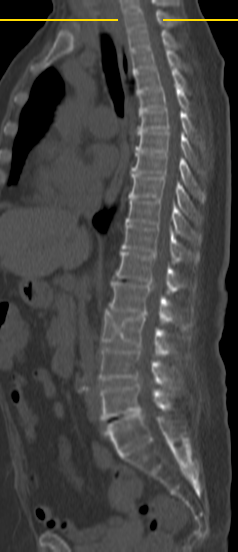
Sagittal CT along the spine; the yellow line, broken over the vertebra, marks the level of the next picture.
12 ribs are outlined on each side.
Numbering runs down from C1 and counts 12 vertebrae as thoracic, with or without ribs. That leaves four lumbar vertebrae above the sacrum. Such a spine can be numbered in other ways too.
Level: T1.
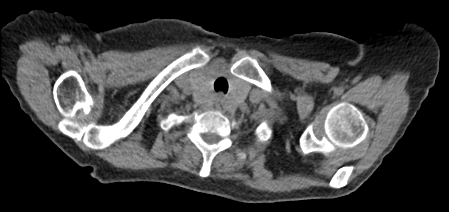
CT, axial slice, soft-tissue window.
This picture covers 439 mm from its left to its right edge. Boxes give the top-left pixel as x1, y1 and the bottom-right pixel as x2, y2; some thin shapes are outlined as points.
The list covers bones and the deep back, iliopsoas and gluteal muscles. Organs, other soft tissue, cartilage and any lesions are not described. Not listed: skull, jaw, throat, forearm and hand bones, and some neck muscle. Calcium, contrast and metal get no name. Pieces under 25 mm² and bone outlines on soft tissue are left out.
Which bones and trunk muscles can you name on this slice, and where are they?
T1 vertebra at x1=188 y1=111 x2=231 y2=175. The left 1st rib is at x1=255 y1=122 x2=271 y2=140. The right 1st rib is at x1=161 y1=114 x2=181 y2=129. Left clavicle: x1=231 y1=56 x2=270 y2=90. The right clavicle is at outline 195,48 207,56 207,62 173,78 154,97 128,134 102,148 84,143 89,124 110,126 117,123 159,73. Left humerus at x1=325 y1=103 x2=367 y2=148. Right humerus: x1=53 y1=71 x2=93 y2=119. Left scapula: x1=300 y1=127 x2=339 y2=154 and x1=330 y1=167 x2=351 y2=187. Right scapula: x1=58 y1=117 x2=87 y2=140. The left deep back muscles are at x1=214 y1=151 x2=240 y2=175. The right deep back muscles are at x1=174 y1=142 x2=200 y2=166.